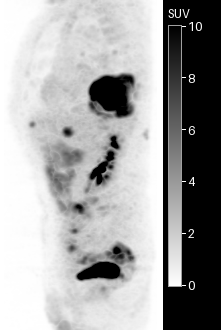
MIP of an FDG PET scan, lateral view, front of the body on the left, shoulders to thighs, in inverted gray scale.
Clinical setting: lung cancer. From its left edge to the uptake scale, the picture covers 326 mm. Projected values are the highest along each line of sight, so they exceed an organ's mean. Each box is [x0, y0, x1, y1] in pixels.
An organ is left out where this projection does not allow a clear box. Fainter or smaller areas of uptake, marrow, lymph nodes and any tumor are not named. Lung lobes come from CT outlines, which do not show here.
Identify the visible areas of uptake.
Urinary bladder [72, 247, 118, 282]: peak above SUV 10, the top of the scale. Kidney region, [86, 127, 128, 195], peak above SUV 10, the top of the scale.
Increased uptake at the level of the chest covers [86, 72, 136, 119] (peak above SUV 10, the top of the scale). A focus of increased uptake lies at the level of the lower chest or upper abdomen, at [61, 126, 74, 137]; peak SUV 9.7 in this picture. A focus of increased uptake lies at the level of the chest, at [70, 106, 79, 113]; peak SUV 2.9 in this picture.
Further increased uptake at [53, 143, 84, 168], [45, 160, 69, 195], [65, 202, 90, 218], [66, 242, 77, 252] and [57, 200, 66, 211] (brightest of these: peak above SUV 10, the top of the scale) lies outside the named organs, though on this projection it may overlap them. There is also increased uptake at [110, 241, 134, 279] on this projection (peak above SUV 10, the top of the scale).